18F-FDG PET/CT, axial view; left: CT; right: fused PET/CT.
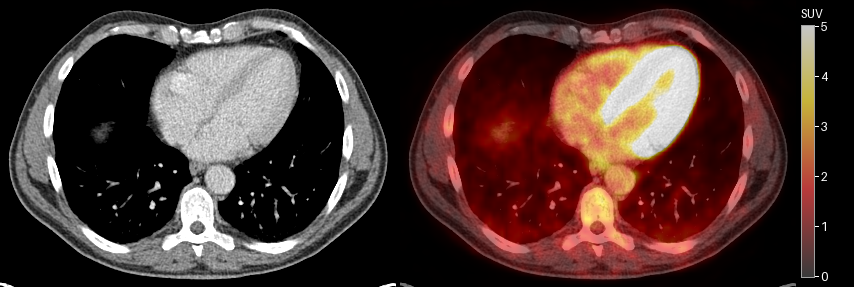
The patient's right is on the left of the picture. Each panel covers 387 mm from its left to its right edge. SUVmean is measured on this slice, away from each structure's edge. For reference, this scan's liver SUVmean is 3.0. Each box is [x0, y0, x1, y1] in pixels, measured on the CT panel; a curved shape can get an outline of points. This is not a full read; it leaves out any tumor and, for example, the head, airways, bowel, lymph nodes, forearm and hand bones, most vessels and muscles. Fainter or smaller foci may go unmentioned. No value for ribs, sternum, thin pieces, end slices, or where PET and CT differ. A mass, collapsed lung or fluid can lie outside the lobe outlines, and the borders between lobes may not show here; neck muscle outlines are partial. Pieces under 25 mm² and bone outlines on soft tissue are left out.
Chest.
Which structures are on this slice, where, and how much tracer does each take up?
[{"structure": "left lower lobe", "location": "[219, 109, 342, 241]", "uptake": "SUVmean about 1.0, well below the liver"}, {"structure": "right lower lobe", "location": "[54, 123, 190, 242]", "uptake": "SUVmean about 1.2, well below the liver"}, {"structure": "right middle lobe", "location": "[54, 35, 173, 133]", "uptake": "SUVmean about 0.7, well below the liver"}, {"structure": "left upper lobe", "location": "outline 297,44 312,52 327,69 338,91 341,108 314,117 286,139 274,139 299,99 302,63 296,51", "uptake": "SUVmean about 0.7, well below the liver"}, {"structure": "myocardium", "location": "outline 270,48 289,52 298,66 295,100 289,116 272,139 256,147 242,148 245,141 261,134 271,124 287,96 291,82 291,66 287,58 281,54 266,57 253,69 232,100 213,116 208,113 208,108 246,61", "uptake": "over SUV 5, where the scale ends"}, {"structure": "left atrium", "location": "[185, 120, 241, 159]", "uptake": "SUVmean about 2.9, similar to the liver"}, {"structure": "right atrium", "location": "[153, 78, 207, 144]", "uptake": "SUVmean about 2.6, similar to the liver"}, {"structure": "left ventricle", "location": "[214, 55, 290, 144]", "uptake": "over SUV 5, where the scale ends"}, {"structure": "right ventricle", "location": "[173, 43, 269, 108]", "uptake": "SUVmean about 3.0, similar to the liver"}, {"structure": "aorta", "location": "[205, 165, 235, 194]", "uptake": "SUVmean about 2.6, similar to the liver"}, {"structure": "left deep back muscles", "location": "[203, 245, 250, 265]", "uptake": "SUVmean about 1.2"}, {"structure": "right deep back muscles", "location": "[143, 245, 193, 265]", "uptake": "SUVmean about 1.1"}, {"structure": "sternum", "location": "[188, 32, 211, 42]"}, {"structure": "vertebrae (parts of two levels)", "location": "[163, 188, 233, 248] and [193, 245, 201, 254]", "uptake": "SUVmean about 2.9"}, {"structure": "right ribs", "location": "[59, 58, 72, 80] and [45, 106, 53, 136] and [48, 158, 61, 191] and outline 83,229 104,238 106,242 124,246 129,251 111,251 99,247"}, {"structure": "left ribs", "location": "[302, 37, 312, 47] and [336, 74, 347, 102] and [342, 128, 352, 159] and [327, 175, 346, 213] and [245, 242, 293, 251]"}]